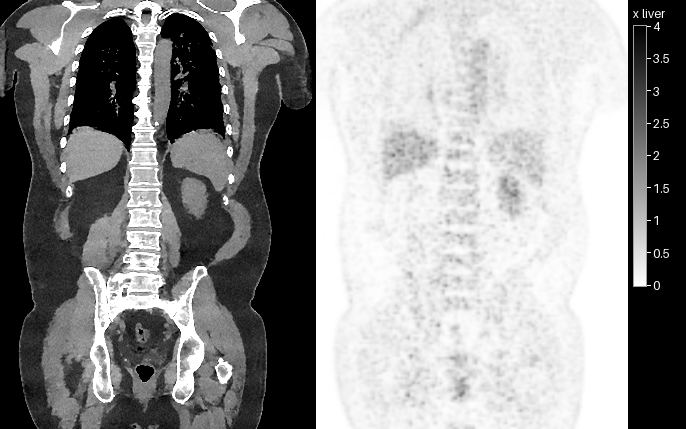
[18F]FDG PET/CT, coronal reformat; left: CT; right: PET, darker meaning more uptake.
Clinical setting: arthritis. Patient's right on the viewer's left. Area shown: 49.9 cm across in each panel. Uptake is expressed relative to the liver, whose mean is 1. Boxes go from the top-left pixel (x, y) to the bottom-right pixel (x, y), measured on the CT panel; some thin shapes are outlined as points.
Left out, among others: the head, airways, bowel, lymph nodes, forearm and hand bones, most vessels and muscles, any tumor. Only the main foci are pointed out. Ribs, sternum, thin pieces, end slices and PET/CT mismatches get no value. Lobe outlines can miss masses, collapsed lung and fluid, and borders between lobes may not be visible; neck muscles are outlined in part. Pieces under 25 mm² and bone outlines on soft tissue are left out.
The plane lies in the back part of the trunk.
| Structure | Location | Uptake |
|---|---|---|
| left kidney | (182, 176) to (206, 215) | about 1.2 x liver |
| liver | (65, 126) to (121, 180) | mean uptake on this slice 1.0 times the whole liver's mean |
| lower lobe of the left lung | (166, 50) to (223, 142) | about 0.3 x liver |
| lower lobe of the right lung | (69, 54) to (134, 148) | about 0.3 x liver |
| upper lobe of the left lung | outline (173, 13) (190, 16) (206, 30) (215, 53) (220, 90) (207, 77) (208, 53) (205, 49) (202, 52) (174, 52) (173, 41) (169, 37) (161, 37) (161, 28) (168, 15) | about 0.2 x liver |
| upper lobe of the right lung | (79, 18) to (134, 69) | about 0.3 x liver |
| spleen | (170, 129) to (228, 190) | about 0.7 x liver |
| aorta | (152, 39) to (171, 123) | about 0.9 x liver |
| left paraspinal muscles | (154, 0) to (164, 3) | - |
| right paraspinal muscles | (124, 0) to (140, 7) | - |
| left gluteus maximus | outline (226, 315) (240, 343) (242, 365) (237, 365) (232, 358) (233, 334) and (223, 384) to (238, 413) | about 0.2 x liver |
| right gluteus maximus | (44, 299) to (76, 422) | about 0.3 x liver |
| left gluteus medius | (194, 276) to (232, 358) | about 0.3 x liver |
| right gluteus medius | (65, 274) to (93, 347) | about 0.3 x liver |
| left gluteus minimus | outline (199, 325) (212, 341) (213, 347) (215, 348) (215, 354) (213, 355) (210, 353) (207, 344) (200, 335) | - |
| left psoas muscle | (161, 196) to (178, 264) | about 0.2 x liver |
| left iliopsoas muscle | (176, 276) to (187, 293) | - |
| right psoas muscle | (110, 193) to (126, 249) | about 0.3 x liver |
| left iliac bone, acetabulum and ischium | (172, 265) to (207, 403) | about 0.4 x liver |
| right iliac bone and ischium | (83, 266) to (113, 400) | about 0.5 x liver |
| sacrum | outline (115, 274) (125, 274) (118, 279) (118, 284) (121, 286) (121, 296) (125, 296) (127, 293) (133, 295) (156, 293) (161, 300) (176, 300) (176, 310) (170, 317) (166, 310) (158, 305) (139, 308) (126, 307) (119, 310) (112, 318) (109, 318) (105, 289) (107, 288) (108, 278) (112, 278) | about 0.5 x liver |
| left femur | (216, 358) to (231, 383) | about 0.2 x liver |
| left scapula | outline (198, 0) (200, 3) (202, 4) (204, 4) (206, 6) (207, 6) (208, 8) (210, 8) (213, 10) (218, 10) (219, 11) (228, 11) (234, 8) (236, 4) (236, 0) (256, 0) (256, 2) (254, 3) (250, 3) (248, 4) (246, 6) (246, 7) (244, 7) (242, 9) (242, 10) (240, 11) (240, 14) (238, 16) (238, 20) (237, 21) (237, 28) (239, 32) (243, 35) (243, 37) (244, 39) (242, 41) (242, 43) (240, 43) (239, 44) (236, 43) (236, 35) (235, 34) (235, 26) (234, 25) (234, 23) (232, 22) (232, 20) (230, 18) (229, 18) (229, 16) (228, 15) (226, 14) (224, 14) (221, 12) (217, 12) (216, 10) (215, 12) (214, 12) (213, 10) (211, 10) (207, 7) (204, 7) (203, 5) (202, 5) (198, 2) | about 0.3 x liver |
| right scapula | outline (63, 0) (70, 0) (77, 5) (96, 5) (95, 7) (80, 8) (64, 23) (59, 48) (55, 54) (51, 49) (52, 41) (61, 34) (63, 23) (71, 14) (70, 9) (63, 4) | about 0.3 x liver |
| vertebrae (parts of 17 levels) | (133, 0) to (160, 10) and outline (123, 8) (131, 11) (140, 11) (139, 22) (144, 25) (151, 20) (152, 10) (160, 10) (154, 20) (156, 27) (153, 25) (150, 27) (138, 27) (138, 20) (126, 14) and (135, 29) to (156, 43) and (138, 45) to (153, 57) and (138, 58) to (151, 70) and (138, 71) to (150, 83) and (133, 85) to (148, 98) and (133, 100) to (148, 112) and (133, 114) to (151, 127) and (132, 129) to (154, 144) and (130, 148) to (157, 163) and (128, 166) to (159, 183) and (127, 188) to (160, 204) and (128, 208) to (160, 225) and (126, 230) to (160, 248) and (122, 251) to (159, 269) and (119, 273) to (163, 292) | about 0.6 x liver |
| right ribs | (104, 9) to (123, 18) and (131, 24) to (135, 33) and (82, 28) to (91, 37) and (75, 44) to (82, 54) and (72, 60) to (78, 70) and (70, 78) to (75, 85) and (68, 95) to (72, 105) and (63, 115) to (68, 125) and (61, 136) to (65, 148) and (60, 163) to (65, 172) and (66, 186) to (70, 197) | - |
| left ribs | (159, 9) to (174, 18) and (182, 10) to (201, 19) and (157, 26) to (159, 32) and (209, 31) to (215, 40) and (216, 50) to (221, 58) and (218, 68) to (223, 77) and (222, 85) to (227, 93) and (224, 104) to (228, 113) and (226, 125) to (229, 133) and (228, 148) to (231, 155) and (229, 175) to (232, 183) and (223, 196) to (227, 204) | - |